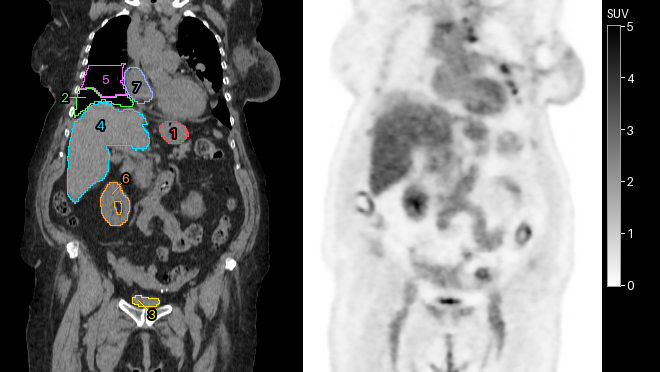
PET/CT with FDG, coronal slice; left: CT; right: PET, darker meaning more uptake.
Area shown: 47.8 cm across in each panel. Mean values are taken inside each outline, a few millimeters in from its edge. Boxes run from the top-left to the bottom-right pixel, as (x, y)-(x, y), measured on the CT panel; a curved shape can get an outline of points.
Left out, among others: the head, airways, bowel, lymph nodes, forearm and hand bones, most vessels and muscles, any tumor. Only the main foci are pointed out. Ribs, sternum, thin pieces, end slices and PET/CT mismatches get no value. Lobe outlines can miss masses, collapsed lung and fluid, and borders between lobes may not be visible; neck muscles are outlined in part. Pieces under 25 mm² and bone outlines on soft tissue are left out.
The plane lies in the middle of the trunk.
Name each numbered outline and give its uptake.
1: stomach, SUVmean 2.4
2: right lower lobe, SUVmean 1.4
3: urinary bladder, peak above SUV 5, the top of the scale
4: liver, SUVmean 3.0
5: right middle lobe, SUVmean 0.6
6: right kidney
7: right atrium, SUVmean 1.8
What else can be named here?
Left kidney: (181, 193)-(202, 217)
Left lower lobe: (213, 100)-(230, 127)
Left upper lobe: (177, 18)-(221, 90); SUVmean 0.7
Right upper lobe: (88, 16)-(129, 64); SUVmean 0.5
Pancreas: (134, 160)-(151, 187) and (173, 144)-(189, 159); SUVmean 1.5
Spleen: (213, 130)-(221, 138)
Left thyroid lobe: (154, 0)-(165, 11)
Right thyroid lobe: (145, 0)-(151, 6)
Myocardium: outline (173, 75) (186, 75) (199, 84) (202, 89) (205, 95) (205, 108) (197, 117) (181, 120) (180, 118) (170, 117) (159, 110) (157, 106) (158, 97) (167, 109) (179, 114) (189, 114) (195, 111) (200, 104) (200, 98) (195, 89) (184, 81) (170, 80); SUVmean 1.9
Left ventricle: (158, 79)-(199, 113); SUVmean 2.4
Aorta: (142, 32)-(166, 83); SUVmean 2.2
Left external iliac or femoral artery: (190, 288)-(196, 303)
Left femoral artery: (195, 316)-(200, 324)
Right external iliac or femoral artery: (103, 279)-(109, 287)
Left femoral vein: (184, 297)-(194, 322); SUVmean 2.2
Right external iliac or femoral vein: (103, 284)-(113, 303)
Portal and splenic vein: (113, 146)-(144, 157) and (168, 154)-(172, 157)
Pulmonary artery: (162, 51)-(177, 71); SUVmean 2.2
Left iliopsoas: (200, 265)-(218, 317); SUVmean 0.7
Right iliopsoas: (77, 258)-(103, 315); SUVmean 0.8
Left pubic bone: (146, 305)-(170, 325); SUVmean 1.7
Left ilium: (226, 258)-(235, 269)
Right pubic bone: (119, 300)-(143, 325); SUVmean 1.8
Right ilium: (67, 240)-(77, 257); SUVmean 1.5
Left clavicle: (173, 0)-(188, 6)
Right clavicle: (124, 0)-(138, 4)
Right ribs: (117, 11)-(128, 17) and (101, 19)-(106, 27) and (89, 33)-(93, 39) and (85, 46)-(89, 52) and (82, 58)-(86, 66) and (79, 72)-(83, 78) and (74, 86)-(78, 94) and (69, 107)-(73, 117) and (65, 130)-(68, 136)
Left ribs: (184, 11)-(194, 17) and (203, 21)-(208, 27) and (215, 35)-(219, 41) and (219, 49)-(223, 55) and (222, 63)-(225, 69) and (223, 77)-(227, 83) and (225, 93)-(230, 101) and (230, 118)-(233, 125) and (231, 140)-(234, 148)
On PET there is increased uptake at (140, 300)-(148, 303), in or next to the urinary bladder (peak above SUV 5, the top of the scale). Increased uptake in or close to the right kidney lies at (110, 200)-(115, 208); peak above SUV 5, the top of the scale.
A focus of increased uptake lies in the chest, left of the midline, next to the aorta, at (167, 37)-(170, 39); peak SUV 4.4 in this picture. There is a focus of increased uptake in the chest, left of the midline (peak SUV 4.2 in this picture), at (200, 67)-(202, 71).